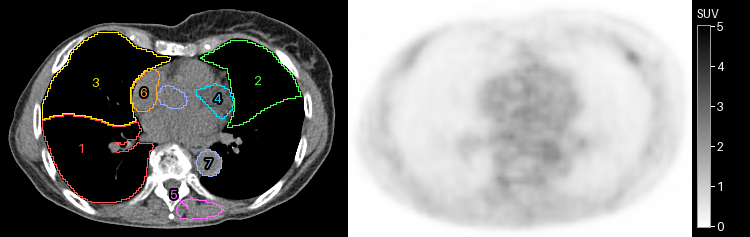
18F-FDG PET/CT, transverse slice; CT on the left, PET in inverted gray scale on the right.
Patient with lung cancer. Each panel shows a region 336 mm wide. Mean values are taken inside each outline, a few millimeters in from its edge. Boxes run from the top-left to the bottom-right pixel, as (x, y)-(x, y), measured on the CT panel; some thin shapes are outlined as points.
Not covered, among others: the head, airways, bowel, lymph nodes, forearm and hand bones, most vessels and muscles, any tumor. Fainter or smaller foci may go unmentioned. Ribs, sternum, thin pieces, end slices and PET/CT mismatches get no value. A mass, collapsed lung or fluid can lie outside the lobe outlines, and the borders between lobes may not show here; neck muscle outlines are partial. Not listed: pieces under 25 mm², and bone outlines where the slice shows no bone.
The slice passes through the chest.
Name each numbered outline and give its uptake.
1: right lower lobe, SUVmean about 0.6
2: left upper lobe, SUVmean about 0.3
3: right middle lobe, SUVmean about 0.4
4: myocardium, SUVmean about 1.5
5: left deep back muscles, SUVmean about 1.2
6: right atrium, SUVmean about 1.5
7: aorta, SUVmean about 1.7
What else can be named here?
Left lower lobe: (202, 97)-(303, 198); SUVmean about 0.5
Left atrium: (145, 108)-(215, 141); SUVmean about 1.7
Left ventricle: (193, 96)-(206, 107)
Right ventricle: (176, 60)-(215, 88); SUVmean about 1.5
Right deep back muscles: (131, 199)-(167, 219); SUVmean about 1.0
Sternum: (157, 42)-(192, 54)
Vertebrae (parts of two levels): (150, 152)-(189, 179) and (156, 183)-(166, 193) and (179, 183)-(187, 192) and (156, 191)-(187, 210)
Right ribs: (53, 39)-(81, 73) and (34, 105)-(41, 138) and (42, 151)-(55, 179) and (131, 177)-(154, 203) and (65, 191)-(95, 213)
Left ribs: (277, 52)-(298, 78) and (304, 96)-(310, 118) and (294, 139)-(306, 165) and (189, 174)-(213, 198) and (250, 183)-(281, 207)